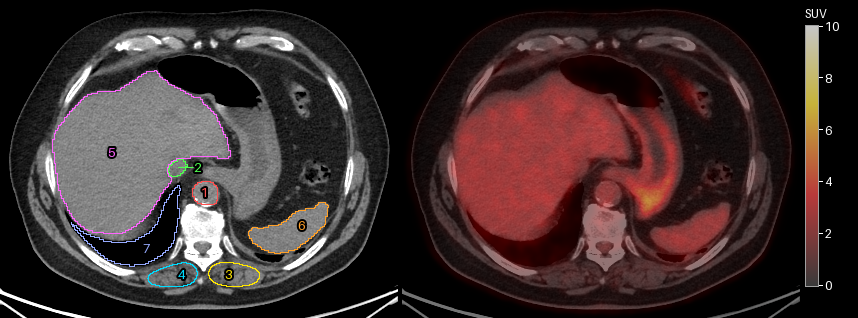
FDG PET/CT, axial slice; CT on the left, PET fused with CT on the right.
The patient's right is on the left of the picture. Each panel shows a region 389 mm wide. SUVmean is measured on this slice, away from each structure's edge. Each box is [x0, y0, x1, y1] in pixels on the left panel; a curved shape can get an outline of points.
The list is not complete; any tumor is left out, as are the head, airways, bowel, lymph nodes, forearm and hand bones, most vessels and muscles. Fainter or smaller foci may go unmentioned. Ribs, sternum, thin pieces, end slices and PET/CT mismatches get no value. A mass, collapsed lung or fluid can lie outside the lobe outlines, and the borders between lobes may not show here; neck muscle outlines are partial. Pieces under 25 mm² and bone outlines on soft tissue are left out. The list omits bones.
Lower chest and upper abdomen.
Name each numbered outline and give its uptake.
1: aorta, SUVmean about 2.3, similar to the liver
2: inferior vena cava, SUVmean about 2.2, below the liver
3: left deep back muscles, SUVmean about 0.8
4: right deep back muscles, SUVmean about 0.8
5: liver, SUVmean about 2.7
6: spleen, SUVmean about 2.4, similar to the liver
7: right lower lobe, SUVmean about 1.0, well below the liver
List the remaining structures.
Left lower lobe: [261, 254, 280, 261]
Stomach: [157, 54, 280, 218]; SUVmean about 1.6; in or next to it: peak SUV 5.9 in this picture